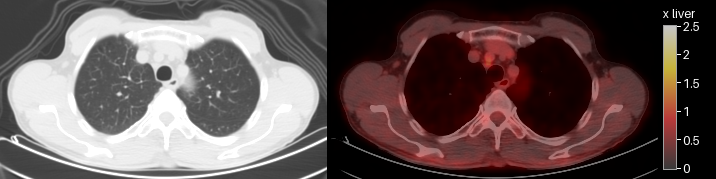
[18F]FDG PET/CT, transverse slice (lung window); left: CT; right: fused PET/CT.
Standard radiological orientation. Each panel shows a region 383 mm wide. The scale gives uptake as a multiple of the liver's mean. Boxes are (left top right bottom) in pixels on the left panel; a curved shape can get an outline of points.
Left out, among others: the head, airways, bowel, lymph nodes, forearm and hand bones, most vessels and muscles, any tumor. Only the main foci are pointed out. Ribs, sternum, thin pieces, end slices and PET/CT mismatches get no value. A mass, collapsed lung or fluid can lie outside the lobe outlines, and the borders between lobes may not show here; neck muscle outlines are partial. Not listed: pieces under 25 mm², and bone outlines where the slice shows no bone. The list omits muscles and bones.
Thoracic level.
| Structure | Location | Uptake |
|---|---|---|
| left lower lobe | (188 115 246 136) | - |
| left upper lobe | (176 37 260 121) | mean uptake 0.2 times the liver's |
| right upper lobe | (74 34 161 134) | mean uptake 0.2 times the liver's |